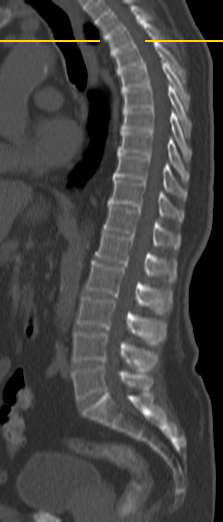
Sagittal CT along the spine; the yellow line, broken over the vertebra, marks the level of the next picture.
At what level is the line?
Level: T4.
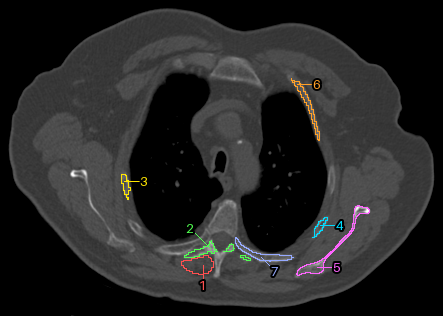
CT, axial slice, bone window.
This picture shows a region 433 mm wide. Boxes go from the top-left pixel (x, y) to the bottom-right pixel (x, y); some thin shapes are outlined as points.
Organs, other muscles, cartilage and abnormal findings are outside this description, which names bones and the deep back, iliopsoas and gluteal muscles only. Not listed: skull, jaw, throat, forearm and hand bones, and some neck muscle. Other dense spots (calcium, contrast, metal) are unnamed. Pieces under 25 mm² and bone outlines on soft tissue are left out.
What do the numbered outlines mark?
1: right paraspinal muscles
2: T5
3: right rib 3
4: left rib 4
5: left scapula
6: left rib 2
7: left rib 5
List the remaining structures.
T4: (209, 201) to (237, 236) and (214, 251) to (227, 276)
Left rib 3: (328, 166) to (334, 193)
Right rib 4: (129, 220) to (143, 236)
Right rib 5: outline (206, 230) (205, 239) (183, 254) (163, 253) (157, 250) (167, 244) (193, 241)
Sternum: (212, 57) to (260, 86)
Right scapula: outline (81, 169) (87, 172) (93, 206) (117, 238) (127, 240) (133, 245) (133, 251) (130, 252) (124, 245) (108, 242) (108, 229) (89, 204) (84, 180) (70, 175) (72, 170)
Left paraspinal muscles: (223, 255) to (254, 274)